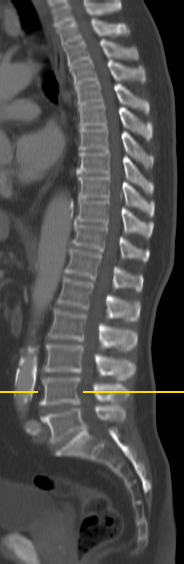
The yellow line on this side view shows where the following axial slice lies.
The slice is at L4.
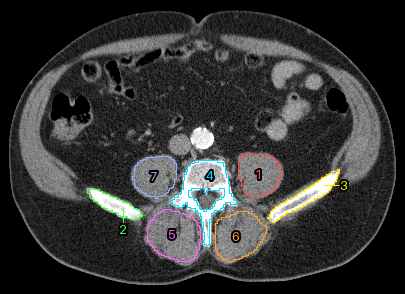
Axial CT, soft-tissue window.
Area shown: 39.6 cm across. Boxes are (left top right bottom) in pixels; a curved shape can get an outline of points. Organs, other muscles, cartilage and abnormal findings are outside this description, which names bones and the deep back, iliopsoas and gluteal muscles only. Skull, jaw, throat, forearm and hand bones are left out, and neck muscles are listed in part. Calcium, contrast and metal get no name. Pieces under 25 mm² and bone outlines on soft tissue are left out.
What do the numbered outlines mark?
1: left psoas
2: right ilium
3: left ilium
4: L4 vertebra
5: right deep back muscles
6: left deep back muscles
7: right psoas